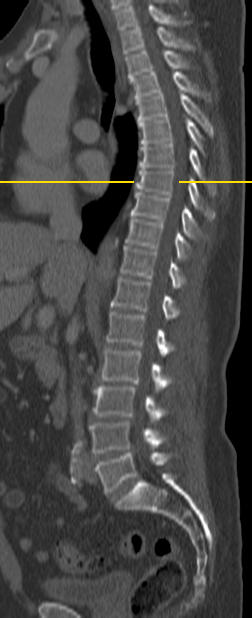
Sagittal CT along the spine; the yellow line, broken over the vertebra, marks the level of the next picture.
The line crosses the T8 vertebral body.
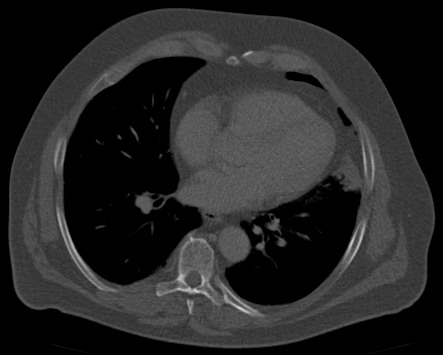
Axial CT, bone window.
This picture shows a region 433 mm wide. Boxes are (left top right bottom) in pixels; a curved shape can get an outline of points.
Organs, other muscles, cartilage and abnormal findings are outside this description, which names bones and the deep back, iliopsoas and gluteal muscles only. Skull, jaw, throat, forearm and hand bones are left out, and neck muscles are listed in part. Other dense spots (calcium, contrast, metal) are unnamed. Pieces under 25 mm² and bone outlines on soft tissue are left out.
Part of T7: (188 299 193 312). The T8 vertebra is at (157 237 222 304). Left 6th rib at (362 139 373 190). Left 7th rib at outline 363,220 364,220 364,231 362,232 361,242 360,242 359,243 359,245 357,246 356,252 354,253 353,258 352,258 351,259 351,261 348,263 347,267 346,267 344,269 344,270 343,270 342,272 339,274 339,275 338,275 338,274 342,272 342,266 343,265 342,264 342,262 343,261 343,257 345,256 346,251 348,250 348,248 349,247 349,243 351,242 352,237 354,236 355,231 357,230 358,225 359,225 360,223 361,223 363,221. Left 8th rib at outline 215,276 235,297 260,315 243,312 225,301 221,290 213,280. Right 6th rib: (89 74 107 93). Right 7th rib at (55 139 65 171). Right 8th rib: outline 57,209 62,212 68,235 83,264 103,285 116,289 116,292 98,288 81,272 64,241. Sternum: (229 57 237 63). Left deep back muscles: (195 299 244 327). The right deep back muscles are at (128 291 184 318).